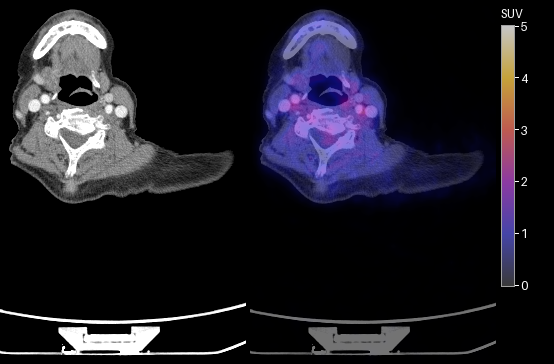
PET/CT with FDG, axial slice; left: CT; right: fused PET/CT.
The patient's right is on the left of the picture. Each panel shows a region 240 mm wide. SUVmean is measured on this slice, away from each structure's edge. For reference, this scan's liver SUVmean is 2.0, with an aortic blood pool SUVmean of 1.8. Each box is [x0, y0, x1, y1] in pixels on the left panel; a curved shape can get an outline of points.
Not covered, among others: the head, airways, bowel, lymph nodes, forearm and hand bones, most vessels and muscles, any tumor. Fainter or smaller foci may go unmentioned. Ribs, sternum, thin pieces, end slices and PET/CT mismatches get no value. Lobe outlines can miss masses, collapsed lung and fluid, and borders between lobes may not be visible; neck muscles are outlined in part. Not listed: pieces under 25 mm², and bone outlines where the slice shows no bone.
Level of the middle cervical spine.
On this slice:
- Left deep back muscles (part): [80, 155, 104, 177]; SUVmean 1.1
- Right deep back muscles (part): [45, 153, 57, 167]
- Cervical vertebrae (parts of two levels): [45, 110, 107, 138] and outline 98,130 104,130 104,144 101,147 88,147 76,159 74,174 66,174 69,153 62,139 69,147 77,148; SUVmean 1.5